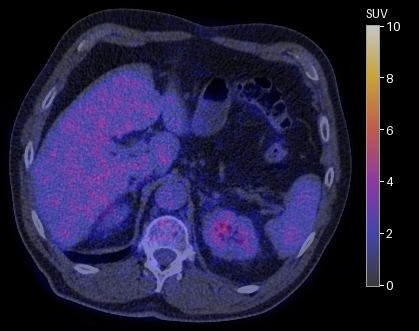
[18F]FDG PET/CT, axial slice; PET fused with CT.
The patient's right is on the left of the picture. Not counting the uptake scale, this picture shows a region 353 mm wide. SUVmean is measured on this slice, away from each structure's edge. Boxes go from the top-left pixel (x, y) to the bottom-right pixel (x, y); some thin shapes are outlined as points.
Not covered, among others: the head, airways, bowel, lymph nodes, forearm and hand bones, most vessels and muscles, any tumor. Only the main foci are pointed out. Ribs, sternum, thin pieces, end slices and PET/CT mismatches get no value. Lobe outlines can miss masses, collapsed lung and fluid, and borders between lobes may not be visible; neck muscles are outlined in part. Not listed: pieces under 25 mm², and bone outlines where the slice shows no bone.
Lower chest and upper abdomen.
Outlined structures:
Left adrenal gland: (198, 190) to (215, 204)
Right adrenal gland: (123, 179) to (142, 197)
Left kidney: (203, 208) to (258, 258); SUVmean 2.5
Right kidney: (101, 205) to (128, 227); SUVmean 2.1
Liver: (32, 62) to (186, 246); SUVmean 2.5
Right lower lobe: (67, 250) to (129, 263)
Spleen: (264, 174) to (320, 258); SUVmean 2.1
Stomach: (190, 77) to (231, 135); SUVmean 1.1
Aorta: (155, 181) to (186, 209); SUVmean 2.1
Inferior vena cava: (130, 158) to (154, 178); SUVmean 2.6
Portal and splenic vein: (109, 141) to (148, 153) and (241, 190) to (265, 204) and (272, 205) to (280, 212)
Left deep back muscles: (167, 273) to (235, 309); SUVmean 0.8
Right deep back muscles: (81, 264) to (152, 298); SUVmean 0.8
Vertebrae (parts of two levels): (141, 216) to (191, 278) and outline (147, 265) (155, 265) (161, 271) (175, 268) (178, 272) (166, 277) (160, 290) (156, 290) (158, 282) (153, 271); SUVmean 2.3
Right ribs: (43, 87) to (56, 108) and (26, 141) to (33, 165) and (32, 210) to (43, 236) and (73, 263) to (97, 272)
Left ribs: (319, 116) to (328, 140) and (326, 167) to (332, 185) and (299, 231) to (314, 254) and (238, 285) to (258, 291)
On PET there is increased uptake at (219, 223) to (228, 231), in or next to the left kidney (peak SUV 4.9 in this picture).